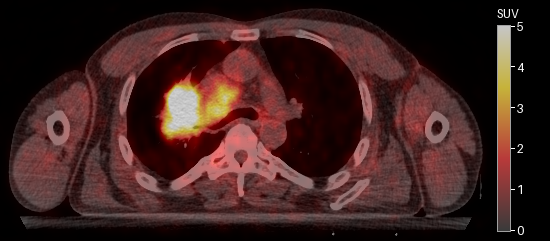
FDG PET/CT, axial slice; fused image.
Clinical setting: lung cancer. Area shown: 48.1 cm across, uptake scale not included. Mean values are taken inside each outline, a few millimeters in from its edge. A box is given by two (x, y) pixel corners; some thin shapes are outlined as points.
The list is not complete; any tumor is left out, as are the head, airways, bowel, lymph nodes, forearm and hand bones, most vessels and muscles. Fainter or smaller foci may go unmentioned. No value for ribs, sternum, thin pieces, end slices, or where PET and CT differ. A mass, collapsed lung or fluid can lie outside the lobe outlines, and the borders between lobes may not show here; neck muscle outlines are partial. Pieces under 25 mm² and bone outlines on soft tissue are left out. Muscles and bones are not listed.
Chest.
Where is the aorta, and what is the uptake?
At (224, 50)-(257, 81) and (259, 119)-(286, 147); SUVmean 1.0.
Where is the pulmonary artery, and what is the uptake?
At (261, 77)-(292, 119); SUVmean 1.0.
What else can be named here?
Right upper lobe: outline (204, 40) (238, 44) (209, 67) (188, 65) (181, 68) (156, 101) (158, 111) (153, 119) (157, 123) (157, 136) (166, 146) (186, 148) (187, 152) (205, 152) (205, 156) (181, 175) (157, 175) (133, 152) (128, 141) (127, 111) (131, 93) (137, 79) (157, 57) (182, 43); SUVmean 0.4
Left upper lobe: (262, 37)-(361, 142); SUVmean 0.3
Right lower lobe: (159, 174)-(178, 178)
Left lower lobe: (273, 131)-(357, 176); SUVmean 0.4
Increased uptake in the chest, right of the midline covers (163, 83)-(237, 138) (peak above SUV 5, the top of the scale).